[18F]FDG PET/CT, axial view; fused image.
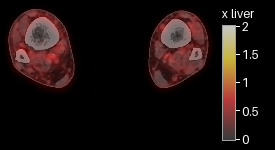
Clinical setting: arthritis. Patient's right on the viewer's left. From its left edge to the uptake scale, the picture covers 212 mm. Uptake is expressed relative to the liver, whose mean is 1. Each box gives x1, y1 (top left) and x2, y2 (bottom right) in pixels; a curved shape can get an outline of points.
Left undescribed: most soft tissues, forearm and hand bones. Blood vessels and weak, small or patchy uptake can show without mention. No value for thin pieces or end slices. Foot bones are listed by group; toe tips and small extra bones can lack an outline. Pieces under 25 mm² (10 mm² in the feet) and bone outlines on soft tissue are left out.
The slice passes through the lower legs.
| Structure | Location | Uptake |
|---|---|---|
| left fibula | x1=190 y1=47 x2=201 y2=60 | - |
| right fibula | x1=15 y1=48 x2=29 y2=61 | - |
| left tibia | x1=161 y1=18 x2=191 y2=47 | about 0.1 x liver |
| right tibia | x1=26 y1=16 x2=58 y2=49 | about 0.1 x liver |